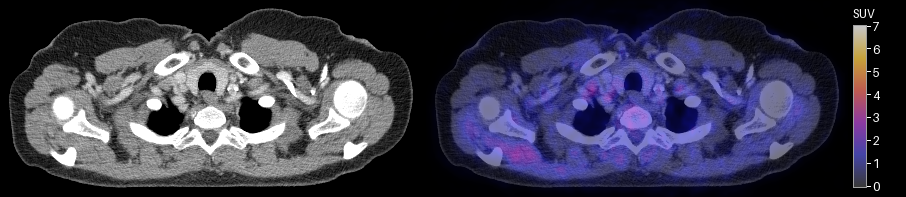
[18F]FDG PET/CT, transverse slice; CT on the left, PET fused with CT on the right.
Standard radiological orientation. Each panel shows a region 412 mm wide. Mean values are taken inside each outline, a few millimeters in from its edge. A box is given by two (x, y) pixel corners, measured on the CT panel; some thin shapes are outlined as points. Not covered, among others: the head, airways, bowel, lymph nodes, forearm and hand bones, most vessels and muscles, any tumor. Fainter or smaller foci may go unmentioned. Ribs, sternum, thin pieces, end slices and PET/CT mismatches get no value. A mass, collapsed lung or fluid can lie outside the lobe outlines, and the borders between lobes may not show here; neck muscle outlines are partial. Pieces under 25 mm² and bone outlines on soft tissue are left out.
The slice passes through the thoracic inlet.
Anatomy and uptake:
Left upper lobe: (240, 99)-(268, 132)
Right upper lobe: (148, 107)-(182, 134)
Left thyroid lobe: (208, 62)-(228, 94)
Right thyroid lobe: (187, 62)-(207, 93)
Left deep back muscles: (216, 147)-(244, 168); SUVmean about 1.3
Right deep back muscles: (176, 147)-(205, 168); SUVmean about 1.6
Left clavicle: (229, 52)-(259, 73); SUVmean about 0.8
Right clavicle: (155, 52)-(190, 75); SUVmean about 0.7
Left humerus: (332, 81)-(366, 120); SUVmean about 0.5
Right humerus: (53, 96)-(78, 123)
Left scapula: (308, 106)-(351, 140) and (343, 142)-(365, 158); SUVmean about 0.8
Right scapula: (61, 107)-(108, 141) and (52, 147)-(76, 165); SUVmean about 1.1
Vertebrae (parts of two levels): (194, 107)-(225, 128) and (176, 129)-(244, 152); SUVmean about 1.8
Right ribs: (148, 99)-(161, 108) and (131, 124)-(191, 143)
Left ribs: (259, 96)-(273, 106) and (228, 124)-(284, 143)